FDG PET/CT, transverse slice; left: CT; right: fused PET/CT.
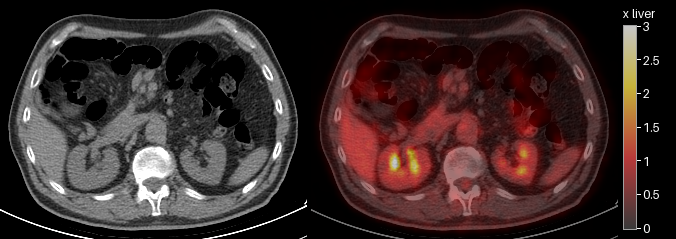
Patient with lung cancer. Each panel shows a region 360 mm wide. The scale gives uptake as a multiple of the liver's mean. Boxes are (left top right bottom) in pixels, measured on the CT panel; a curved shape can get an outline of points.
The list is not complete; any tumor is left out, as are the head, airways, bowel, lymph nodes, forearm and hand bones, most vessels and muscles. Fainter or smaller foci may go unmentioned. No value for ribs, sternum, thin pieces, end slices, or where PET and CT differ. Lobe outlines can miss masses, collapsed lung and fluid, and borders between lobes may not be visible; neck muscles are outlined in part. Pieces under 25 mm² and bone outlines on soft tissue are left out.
Abdomen.
On this slice:
Left kidney: (180 140 225 184); about 1.1 x liver
Right kidney: (67 144 120 189); about 1.1 x liver
Liver: (30 108 67 181); here 1.0 times the whole liver's mean
Spleen: (228 145 268 184); about 0.6 x liver
Aorta: (145 118 166 142); about 0.7 x liver
IVC: (113 117 135 135); about 0.7 x liver
Left paraspinal muscles: (162 194 226 216); about 0.3 x liver
Right paraspinal muscles: (81 197 149 217); about 0.4 x liver
Vertebrae (parts of two levels): (133 148 167 201) and (162 185 168 195) and (144 191 165 215)
Right ribs: (31 70 38 87) and (23 108 29 121) and (27 146 34 162) and (50 181 63 193) and (94 194 113 199)
Left ribs: (264 70 272 79) and (276 99 282 112) and (273 142 280 157) and (243 181 255 192) and (185 189 204 198)
On PET there is increased uptake at (79 155 87 169) and (98 151 106 171), in or next to the right kidney (brightest of these: peak above the display maximum of 3 x liver).